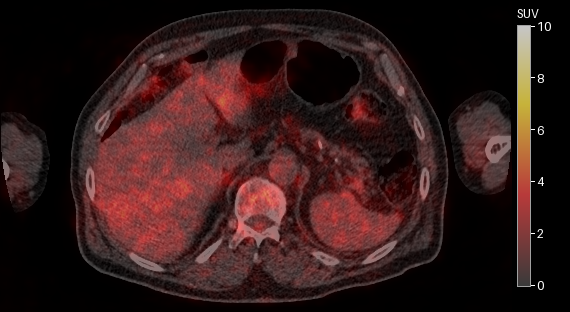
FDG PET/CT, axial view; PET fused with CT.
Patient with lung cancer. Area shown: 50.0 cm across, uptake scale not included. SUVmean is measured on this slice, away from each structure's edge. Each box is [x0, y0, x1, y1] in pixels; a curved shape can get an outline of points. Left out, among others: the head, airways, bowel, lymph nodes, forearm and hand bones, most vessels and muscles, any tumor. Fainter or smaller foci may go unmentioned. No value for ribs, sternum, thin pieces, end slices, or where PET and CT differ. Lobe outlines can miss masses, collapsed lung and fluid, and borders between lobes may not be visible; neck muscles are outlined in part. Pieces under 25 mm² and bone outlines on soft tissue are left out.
The slice passes through the abdomen.
| Structure | Location | Uptake |
|---|---|---|
| right adrenal gland | [217, 171, 230, 193] | - |
| liver | [95, 51, 248, 261] | SUVmean 2.2 |
| pancreas | outline 301,129 314,129 322,135 324,142 344,146 354,155 364,157 368,163 365,170 371,172 371,177 362,182 367,191 360,194 349,187 355,168 347,157 332,154 322,139 303,139 | SUVmean 1.8 |
| spleen | [309, 189, 400, 250] | SUVmean 2.3 |
| stomach | [240, 38, 360, 110] | SUVmean 0.3 |
| aorta | [268, 155, 297, 184] | SUVmean 1.9 |
| inferior vena cava | [223, 151, 251, 168] | SUVmean 1.4 |
| portal and splenic vein | [201, 137, 220, 148] and [335, 171, 340, 179] | - |
| left deep back muscles | [263, 243, 322, 282] | SUVmean 0.9 |
| right deep back muscles | [188, 243, 251, 284] | SUVmean 0.9 |
| left humerus | [485, 135, 510, 162] | SUVmean 0.9 |
| vertebra | [229, 178, 285, 247] | SUVmean 2.9 |
| right ribs | [95, 111, 110, 130] and [86, 166, 93, 197] and [195, 239, 221, 262] and [129, 252, 162, 270] | - |
| left ribs | [414, 115, 424, 137] and [420, 168, 428, 197] and [363, 240, 396, 262] and [314, 252, 339, 264] | - |